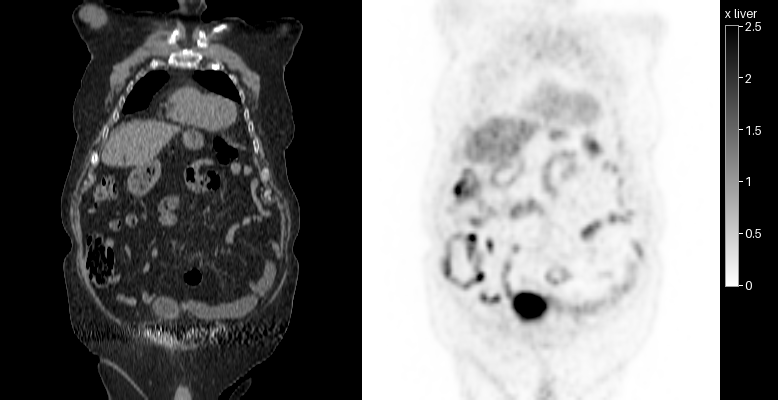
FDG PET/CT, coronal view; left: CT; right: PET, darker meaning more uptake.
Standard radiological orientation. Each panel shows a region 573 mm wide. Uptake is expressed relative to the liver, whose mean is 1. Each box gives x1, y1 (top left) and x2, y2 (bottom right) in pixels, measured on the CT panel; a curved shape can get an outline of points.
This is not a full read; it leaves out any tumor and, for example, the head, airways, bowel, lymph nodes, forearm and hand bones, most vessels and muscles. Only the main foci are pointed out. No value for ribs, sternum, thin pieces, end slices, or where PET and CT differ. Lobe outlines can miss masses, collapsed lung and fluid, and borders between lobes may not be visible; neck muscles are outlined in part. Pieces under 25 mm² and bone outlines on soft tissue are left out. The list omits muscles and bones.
The plane lies in the front part of the trunk.
Anatomy and uptake:
- Bladder: x1=153 y1=297 x2=178 y2=318; peak above the display maximum of 2.5 x liver
- Liver: x1=101 y1=122 x2=179 y2=165; mean uptake on this slice 1.0 times the whole liver's mean
- Middle lobe of the right lung: x1=123 y1=91 x2=153 y2=111
- Upper lobe of the left lung: x1=195 y1=72 x2=239 y2=99; about 0.2 x liver
- Upper lobe of the right lung: x1=131 y1=72 x2=166 y2=93
- Stomach with its contents: x1=127 y1=159 x2=160 y2=196 and x1=182 y1=128 x2=203 y2=149; about 0.5 x liver
- Heart muscle: x1=200 y1=97 x2=236 y2=127
- Left ventricle: x1=210 y1=103 x2=231 y2=121; about 0.7 x liver
- Right ventricle: x1=167 y1=87 x2=211 y2=130; about 0.6 x liver
There is increased uptake outside the named organs at x1=93 y1=184 x2=99 y2=193, x1=107 y1=234 x2=112 y2=240 and x1=115 y1=275 x2=120 y2=280 (brightest of these: peak above the display maximum of 2.5 x liver).